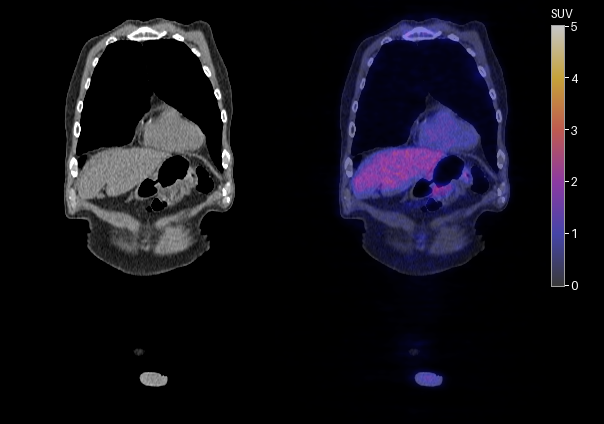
PET/CT with FDG, coronal view; CT on the left, PET fused with CT on the right.
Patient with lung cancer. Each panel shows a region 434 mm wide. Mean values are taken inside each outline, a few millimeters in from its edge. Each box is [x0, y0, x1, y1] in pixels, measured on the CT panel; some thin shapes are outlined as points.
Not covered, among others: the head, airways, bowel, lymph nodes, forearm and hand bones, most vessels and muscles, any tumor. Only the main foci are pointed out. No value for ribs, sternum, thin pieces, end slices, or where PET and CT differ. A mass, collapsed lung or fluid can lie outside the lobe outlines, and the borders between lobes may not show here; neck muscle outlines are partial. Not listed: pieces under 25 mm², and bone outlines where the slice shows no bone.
The plane lies in the front part of the trunk.
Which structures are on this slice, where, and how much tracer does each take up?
Anatomy and uptake:
- Liver: [78, 148, 171, 198]; SUVmean about 1.7
- Right lower lobe: [79, 158, 83, 162]
- Right middle lobe: [77, 90, 143, 153]; SUVmean about 0.2, well below the liver
- Left upper lobe: [143, 41, 221, 170]; SUVmean about 0.2, well below the liver
- Right upper lobe: [89, 41, 151, 110]; SUVmean about 0.2, well below the liver
- Stomach: [134, 156, 189, 200]; SUVmean about 0.5, well below the liver
- Myocardium: [178, 122, 205, 149]
- Left ventricle: [186, 128, 200, 143]; SUVmean about 1.0, below the liver
- Right ventricle: [142, 105, 188, 151]; SUVmean about 1.1, below the liver
- Sternum: [128, 26, 164, 40]
- Right ribs: [106, 38, 114, 44] and [93, 58, 97, 67] and [85, 79, 89, 89] and [78, 101, 82, 112] and [74, 122, 80, 136] and [69, 158, 76, 168]
- Left ribs: [173, 36, 182, 40] and [191, 49, 199, 55] and [203, 68, 209, 76] and [214, 90, 219, 98] and [220, 111, 225, 121] and [222, 150, 229, 158]